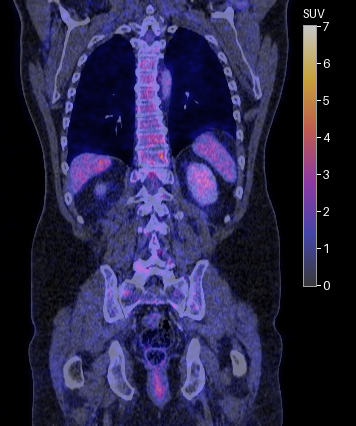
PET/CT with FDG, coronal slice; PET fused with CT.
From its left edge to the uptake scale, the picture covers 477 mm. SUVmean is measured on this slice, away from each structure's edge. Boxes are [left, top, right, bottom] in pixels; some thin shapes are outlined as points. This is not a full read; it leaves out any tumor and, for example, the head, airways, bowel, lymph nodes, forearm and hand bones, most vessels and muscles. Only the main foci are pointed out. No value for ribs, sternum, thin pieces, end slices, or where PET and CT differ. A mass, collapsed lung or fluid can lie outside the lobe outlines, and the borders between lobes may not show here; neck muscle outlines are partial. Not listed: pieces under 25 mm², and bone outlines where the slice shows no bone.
The plane lies in the back part of the trunk.
| Structure | Location | Uptake |
|---|---|---|
| left kidney | [186, 163, 217, 204] | SUVmean 2.3 |
| right kidney | [94, 182, 106, 196] | - |
| liver | [68, 154, 111, 192] | SUVmean 2.2 |
| left lower lobe | [164, 32, 235, 155] | SUVmean 0.6 |
| right lower lobe | [67, 68, 134, 164] | SUVmean 0.5 |
| left upper lobe | outline 178,28 190,30 205,39 212,52 198,48 187,33 176,31 | - |
| right upper lobe | [76, 34, 133, 91] | SUVmean 0.6 |
| spleen | [192, 135, 236, 181] | SUVmean 2.1 |
| aorta | [159, 68, 172, 100] | - |
| left deep back muscles | [162, 218, 197, 265] and [154, 0, 172, 20] | SUVmean 0.8 |
| right deep back muscles | [107, 221, 144, 269] and [126, 0, 144, 22] | SUVmean 0.8 |
| left gluteus maximus | [241, 321, 259, 363] and [225, 398, 245, 425] | SUVmean 0.8 |
| right gluteus maximus | [53, 308, 67, 361] and [76, 413, 83, 423] | SUVmean 0.6 |
| left gluteus medius | [204, 266, 251, 346] | SUVmean 0.8 |
| right gluteus medius | [65, 270, 103, 356] | SUVmean 0.7 |
| left hip bone | [180, 338, 204, 399] | SUVmean 0.9 |
| left ilium | [183, 259, 207, 320] | SUVmean 1.4 |
| right hip bone | [107, 340, 133, 399] | SUVmean 0.9 |
| right ilium | [100, 265, 122, 322] | SUVmean 1.3 |
| sacrum | [118, 276, 187, 316] | SUVmean 1.2 |
| left femur | [231, 351, 245, 376] | SUVmean 0.4 |
| right femur | [64, 357, 83, 387] | SUVmean 0.4 |
| left scapula | outline 227,6 232,8 233,27 241,52 252,69 254,76 257,75 260,97 255,97 252,75 242,57 231,24 224,18 213,16 214,11 223,11 | SUVmean 0.9 |
| right scapula | outline 60,6 66,9 73,21 86,22 73,27 67,36 61,65 55,81 58,97 53,100 54,81 64,50 68,29 67,24 62,20 and [48, 0, 58, 3] | SUVmean 1.1 |
| vertebrae (parts of 17 levels) | [147, 6, 152, 14] and [142, 17, 158, 25] and [129, 23, 146, 35] and [152, 26, 164, 35] and [138, 41, 160, 57] and [137, 58, 157, 72] and [136, 73, 157, 87] and [136, 86, 157, 102] and [136, 101, 159, 115] and [136, 116, 164, 130] and [137, 131, 166, 147] and [137, 150, 168, 166] and [138, 167, 166, 181] and [129, 186, 171, 215] and [161, 203, 169, 217] and [136, 205, 143, 215] and [173, 210, 181, 219] and [144, 214, 163, 232] and [162, 221, 168, 234] and [137, 227, 141, 232] and [148, 233, 158, 249] and outline 152,250 155,251 155,254 160,261 164,261 165,265 168,263 168,267 157,264 156,262 153,264 150,262 145,265 143,269 139,269 138,259 147,261 152,254 and [133, 263, 169, 279] and [171, 263, 174, 267] | SUVmean 2.0 |
| right ribs | [117, 24, 129, 33] and [87, 36, 101, 48] and [130, 38, 138, 48] and [77, 56, 85, 67] and [72, 73, 79, 82] and [68, 88, 74, 97] and [65, 103, 71, 113] and [63, 118, 67, 128] and [61, 137, 66, 149] and [61, 163, 67, 174] and [130, 171, 137, 181] and [65, 193, 70, 204] and [77, 216, 81, 222] | - |
| left ribs | [167, 26, 175, 31] and [206, 36, 217, 46] and [160, 39, 164, 48] and [218, 53, 226, 63] and [223, 68, 231, 76] and [228, 81, 236, 91] and [232, 96, 240, 104] and [234, 111, 240, 121] and [237, 131, 242, 142] and [239, 158, 243, 168] and [167, 171, 172, 183] and [236, 188, 241, 198] and [225, 216, 229, 222] | - |